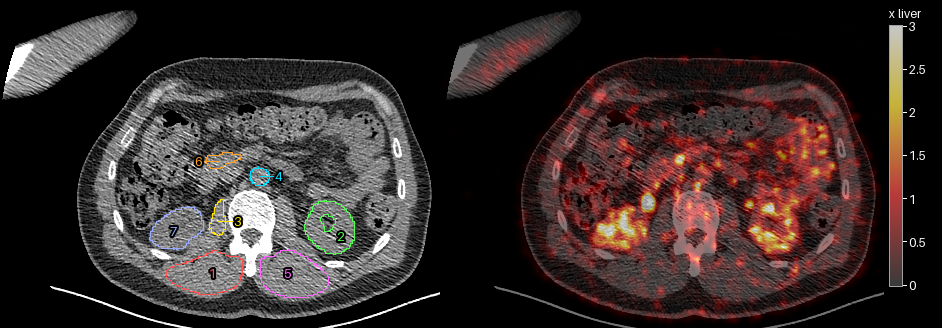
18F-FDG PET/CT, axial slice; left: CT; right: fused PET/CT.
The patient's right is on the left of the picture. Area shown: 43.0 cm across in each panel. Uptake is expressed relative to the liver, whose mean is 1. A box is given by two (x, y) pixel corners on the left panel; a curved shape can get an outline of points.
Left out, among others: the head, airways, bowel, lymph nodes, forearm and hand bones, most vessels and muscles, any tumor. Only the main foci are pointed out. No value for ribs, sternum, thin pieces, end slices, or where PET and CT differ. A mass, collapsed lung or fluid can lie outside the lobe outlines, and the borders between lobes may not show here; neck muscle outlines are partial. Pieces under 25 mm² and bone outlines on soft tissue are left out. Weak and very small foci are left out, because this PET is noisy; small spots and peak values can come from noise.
Abdomen.
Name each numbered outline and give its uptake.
1: right paraspinal muscles, about 0.1 x liver
2: left kidney, about 1.7 x liver
3: right psoas muscle, about 0.2 x liver
4: aorta, about 0.7 x liver
5: left paraspinal muscles, about 0.2 x liver
6: pancreas, about 0.8 x liver
7: right kidney, about 1.9 x liver
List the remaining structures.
IVC: (221, 166)-(241, 182)
Left psoas muscle: (275, 196)-(294, 235); about 0.3 x liver
Vertebrae (parts of two levels): (229, 190)-(274, 254) and (235, 243)-(265, 275); about 0.7 x liver
Right ribs: (121, 132)-(133, 146) and (109, 161)-(114, 178) and (114, 210)-(122, 229) and (152, 249)-(168, 258)
Left ribs: (394, 138)-(400, 155) and (398, 179)-(404, 198) and (374, 233)-(388, 252) and (326, 261)-(342, 266)
Increased uptake in or close to the left kidney lies at (318, 204)-(329, 213), (318, 232)-(330, 240) and (330, 244)-(343, 248); brightest of these: peak above the display maximum of 3 x liver. Increased uptake in or close to the right kidney lies at (154, 224)-(171, 237), (173, 211)-(190, 235) and (197, 193)-(210, 210); brightest of these: peak above the display maximum of 3 x liver.